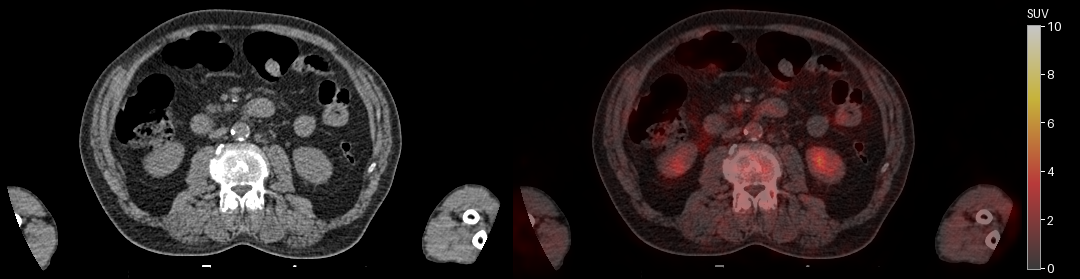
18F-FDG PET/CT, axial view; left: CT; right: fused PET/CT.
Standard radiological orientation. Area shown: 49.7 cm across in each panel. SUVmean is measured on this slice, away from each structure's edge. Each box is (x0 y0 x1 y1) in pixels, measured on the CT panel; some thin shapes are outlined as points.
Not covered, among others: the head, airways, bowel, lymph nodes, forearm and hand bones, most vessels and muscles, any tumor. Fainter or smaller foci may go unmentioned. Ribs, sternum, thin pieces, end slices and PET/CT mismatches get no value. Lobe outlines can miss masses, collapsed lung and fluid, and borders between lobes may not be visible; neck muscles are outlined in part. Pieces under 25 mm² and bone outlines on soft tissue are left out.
Abdomen.
Left kidney, (292 146 331 182), SUVmean 2.6. The right kidney is at (144 142 183 176), SUVmean 1.8. Pancreas at (208 105 220 111) and (223 105 233 110). The aorta is at (231 122 250 139), SUVmean 1.5. The inferior vena cava is at (209 128 227 137). The left deep back muscles are at (249 200 317 242), SUVmean 0.7. Right deep back muscles, (169 202 239 241), SUVmean 0.8. Left psoas, (268 146 291 190), SUVmean 0.6. Right psoas, (188 148 211 191), SUVmean 0.8. Vertebrae (parts of two levels), (211 149 276 210) and (229 198 236 208) and (246 198 254 207), SUVmean 1.9.
Increased uptake in or close to the left kidney lies at (304 157 308 165); peak SUV 4.6 in this picture.